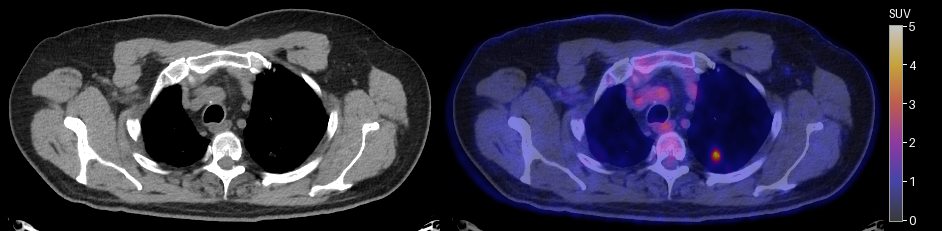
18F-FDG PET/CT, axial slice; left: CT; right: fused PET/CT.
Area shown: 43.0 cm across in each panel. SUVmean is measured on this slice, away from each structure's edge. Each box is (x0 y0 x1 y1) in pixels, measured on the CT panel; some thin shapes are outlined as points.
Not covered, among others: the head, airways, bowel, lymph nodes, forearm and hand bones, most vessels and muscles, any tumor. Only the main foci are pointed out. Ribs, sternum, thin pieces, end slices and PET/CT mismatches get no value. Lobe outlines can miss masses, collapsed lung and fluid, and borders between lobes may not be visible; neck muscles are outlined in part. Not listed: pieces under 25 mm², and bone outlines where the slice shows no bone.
Thoracic level.
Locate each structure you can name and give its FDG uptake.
Left upper lobe, (244 68 326 172), SUVmean 0.5. The right upper lobe is at (143 87 206 167), SUVmean 0.6. Left deep back muscles (231 175 262 198): SUVmean 0.8. Right deep back muscles (186 173 221 196): SUVmean 0.8. Left scapula: outline 373,122 378,124 377,128 366,133 361,153 343,177 349,186 343,189 322,188 311,193 314,186 328,184 341,174 361,148 363,125. Right scapula, outline 69,115 84,123 93,149 103,159 123,168 139,186 118,169 96,159 86,164 85,182 77,179 80,170 77,135 64,124, SUVmean 0.8. Sternum: (187 51 249 73). Vertebra outline 226,133 239,141 240,155 237,160 223,155 216,164 226,171 241,166 243,171 233,176 225,188 222,179 214,172 195,171 212,162 213,143: SUVmean 1.7. The right ribs are at outline 173,62 177,62 173,72 179,78 178,81 162,90 151,103 152,93 161,74 and (128 121 140 140) and (136 155 168 173). Left ribs: (260 57 274 70) and (303 76 320 95) and (327 115 336 138) and outline 313,161 318,163 297,179 263,183 263,176 266,174 288,174.
A focus of increased uptake lies in the left lung field, in or next to the left upper lobe, at (269 151 275 159); peak SUV 4.3 in this picture.